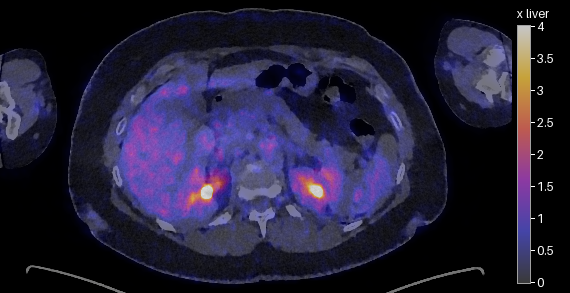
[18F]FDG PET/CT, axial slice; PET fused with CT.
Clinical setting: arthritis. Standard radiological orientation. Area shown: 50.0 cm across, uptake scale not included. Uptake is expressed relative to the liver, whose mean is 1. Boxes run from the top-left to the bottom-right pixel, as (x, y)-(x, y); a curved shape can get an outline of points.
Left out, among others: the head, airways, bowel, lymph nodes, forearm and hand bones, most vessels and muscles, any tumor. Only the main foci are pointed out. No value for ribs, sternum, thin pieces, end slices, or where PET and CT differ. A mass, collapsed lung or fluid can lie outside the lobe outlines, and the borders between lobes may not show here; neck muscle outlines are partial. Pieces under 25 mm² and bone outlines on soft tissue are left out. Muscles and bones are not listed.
Abdominal level.
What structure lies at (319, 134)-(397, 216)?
Spleen, mean uptake 0.8 times the liver's.
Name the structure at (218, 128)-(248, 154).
Inferior vena cava, mean uptake 0.7 times the liver's.
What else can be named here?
Left kidney: (288, 166)-(327, 208)
Right adrenal gland: (209, 152)-(229, 167)
Stomach: (222, 60)-(315, 104); mean uptake 0.3 times the liver's
Pancreas: outline (265, 92) (278, 95) (316, 140) (327, 141) (330, 146) (357, 154) (354, 167) (342, 170) (308, 153) (288, 133) (277, 114) (262, 114) (251, 124) (235, 122) (235, 112) (245, 102); mean uptake 0.5 times the liver's
Left adrenal gland: (287, 143)-(301, 164)
Right kidney: (204, 174)-(221, 194)
Liver: (121, 62)-(214, 225) and (210, 59)-(269, 85); here 1.0 times the whole liver's mean
Aorta: (256, 138)-(280, 160); mean uptake 1.1 times the liver's
Gallbladder: (179, 89)-(205, 121); mean uptake 0.5 times the liver's
Increased uptake in or close to the left kidney lies at (299, 177)-(325, 199); peak above 4 times the liver's mean, the top of the scale. Increased uptake in or close to the right kidney lies at (188, 177)-(223, 206); peak above 4 times the liver's mean, the top of the scale.